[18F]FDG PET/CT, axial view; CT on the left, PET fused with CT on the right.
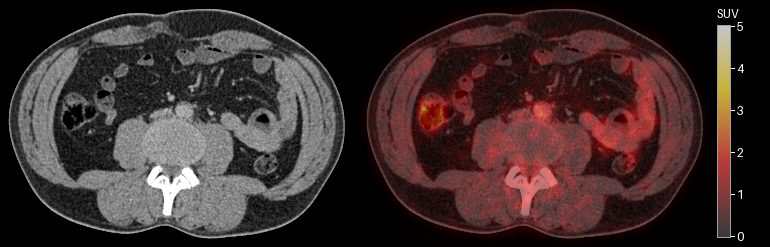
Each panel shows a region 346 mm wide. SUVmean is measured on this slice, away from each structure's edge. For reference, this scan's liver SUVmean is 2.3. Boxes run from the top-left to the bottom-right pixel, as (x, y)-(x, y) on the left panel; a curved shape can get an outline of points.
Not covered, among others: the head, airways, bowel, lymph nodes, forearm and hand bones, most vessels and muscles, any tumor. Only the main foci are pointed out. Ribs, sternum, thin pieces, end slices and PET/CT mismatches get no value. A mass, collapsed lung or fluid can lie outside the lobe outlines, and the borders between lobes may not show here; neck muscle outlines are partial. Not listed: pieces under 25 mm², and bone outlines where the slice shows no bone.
Abdominal level.
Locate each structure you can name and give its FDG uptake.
Anatomy and uptake:
- Aorta: (175, 102)-(193, 117); SUVmean 1.9, below the liver
- Left deep back muscles: (177, 181)-(243, 226); SUVmean 0.7
- Right deep back muscles: (100, 179)-(160, 221); SUVmean 0.7
- Left psoas: (204, 124)-(231, 170); SUVmean 0.7
- Right psoas: (115, 119)-(145, 166); SUVmean 0.9
- Vertebrae (parts of two levels): (146, 167)-(160, 183) and (183, 168)-(199, 186) and (152, 176)-(189, 214); SUVmean 1.4